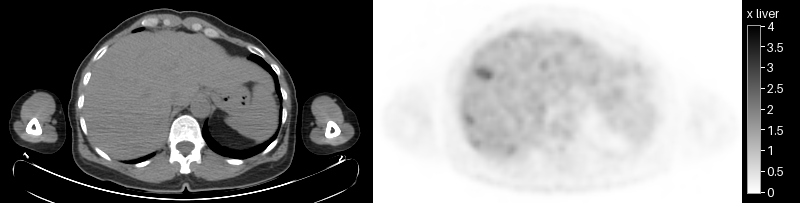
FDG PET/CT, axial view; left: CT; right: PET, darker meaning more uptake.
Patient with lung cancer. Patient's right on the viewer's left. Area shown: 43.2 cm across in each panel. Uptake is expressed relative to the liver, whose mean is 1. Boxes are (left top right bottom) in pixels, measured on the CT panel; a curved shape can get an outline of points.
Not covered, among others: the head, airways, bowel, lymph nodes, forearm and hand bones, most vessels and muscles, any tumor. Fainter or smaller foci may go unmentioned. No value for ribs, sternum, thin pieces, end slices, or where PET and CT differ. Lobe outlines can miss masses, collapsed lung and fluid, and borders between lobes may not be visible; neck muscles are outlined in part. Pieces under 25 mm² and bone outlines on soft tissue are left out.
Level of the lung bases and upper abdomen.
| Structure | Location | Uptake |
|---|---|---|
| liver | (85 31 257 158) | mean uptake on this slice 1.0 times the whole liver's mean outside the focus |
| left lower lobe | outline 206,122 208,135 226,149 251,149 276,135 260,152 244,158 229,157 217,153 204,139 202,131 and outline 252,55 260,57 273,69 276,74 276,80 278,81 280,98 277,93 274,76 260,63 254,61 | - |
| right lower lobe | (130 154 152 162) | - |
| spleen | (226 89 275 137) | mean uptake 0.7 times the liver's |
| stomach | (206 85 249 114) | mean uptake 0.9 times the liver's |
| aorta | (190 99 210 117) | mean uptake 0.7 times the liver's |
| inferior vena cava | (170 94 178 103) | - |
| left deep back muscles | (192 156 235 178) | mean uptake 0.3 times the liver's |
| right deep back muscles | (136 157 179 180) | mean uptake 0.3 times the liver's |
| left humerus | (326 121 339 137) | - |
| right humerus | (26 118 41 135) | - |
| vertebrae (parts of two levels) | (169 116 203 162) and (174 155 196 172) | mean uptake 0.8 times the liver's |
| right ribs | (94 47 105 59) and (84 73 89 84) and (78 96 83 107) and (80 118 86 133) and (96 148 109 159) and (136 161 148 166) | - |
| left ribs | (249 47 263 57) and (272 65 279 74) and (281 89 286 99) and (282 109 286 122) and (266 140 276 151) and (229 160 242 163) | - |
A focus of increased uptake lies in the liver, at (106 70 117 77); peak uptake 2.3 times the liver's mean.